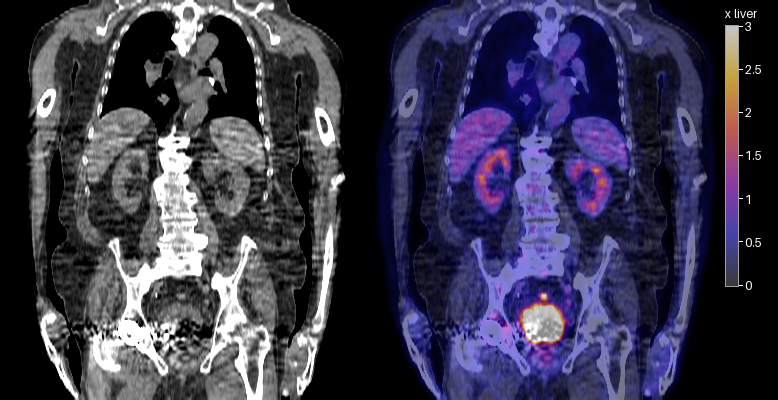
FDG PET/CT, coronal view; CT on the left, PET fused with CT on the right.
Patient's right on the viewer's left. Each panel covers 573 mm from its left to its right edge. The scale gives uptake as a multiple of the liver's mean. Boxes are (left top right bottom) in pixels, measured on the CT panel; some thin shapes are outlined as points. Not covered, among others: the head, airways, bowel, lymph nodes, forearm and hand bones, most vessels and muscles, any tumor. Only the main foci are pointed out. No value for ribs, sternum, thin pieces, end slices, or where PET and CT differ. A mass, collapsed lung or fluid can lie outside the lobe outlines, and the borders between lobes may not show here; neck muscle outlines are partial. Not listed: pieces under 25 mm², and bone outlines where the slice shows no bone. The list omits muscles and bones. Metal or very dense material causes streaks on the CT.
The plane lies in the back part of the trunk.
Structures:
- Left kidney: (203 156 249 215); mean uptake 1.2 times the liver's
- Right kidney: (112 150 148 211); mean uptake 1.3 times the liver's
- Liver: (87 109 149 183); mean uptake on this slice 1.0 times the whole liver's mean
- Left lower lobe: (206 78 260 130); mean uptake 0.3 times the liver's
- Right lower lobe: outline 166,81 171,81 173,93 169,96 168,93 164,93 161,90 160,93 156,94 157,102 167,106 173,100 176,108 173,109 159,133 156,122 149,115 149,112 144,111 143,108 138,108 137,105 116,105 115,108 109,108 108,111 104,111 103,115 101,115 107,94 119,94 120,91 150,91 151,87 162,87; mean uptake 0.4 times the liver's
- Right middle lobe: (108 75 148 93); mean uptake 0.3 times the liver's
- Left upper lobe: (207 16 254 86); mean uptake 0.2 times the liver's
- Right upper lobe: (113 12 173 77); mean uptake 0.3 times the liver's
- Spleen: (209 119 265 171); mean uptake 0.8 times the liver's
- Left atrium: (184 91 193 99)
- Aorta: (183 103 207 127) and (197 34 218 58); mean uptake 0.7 times the liver's
- Pulmonary artery: (212 62 223 80) and (148 72 160 80)
On PET there is increased uptake at (232 169 235 171) and (238 181 241 183), in or next to the left kidney (brightest of these: peak uptake 2.3 times the liver's mean).
There is also increased uptake at (159 303 201 343) and (179 294 184 299) (brightest of these: peak above 3 times the liver's mean, the top of the scale).